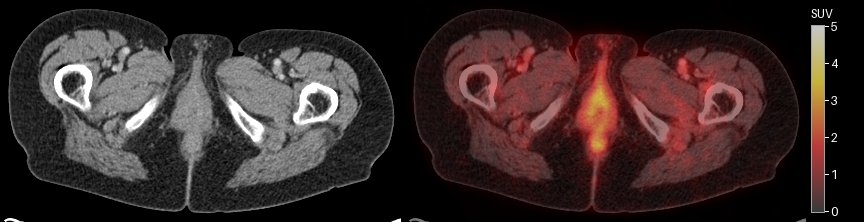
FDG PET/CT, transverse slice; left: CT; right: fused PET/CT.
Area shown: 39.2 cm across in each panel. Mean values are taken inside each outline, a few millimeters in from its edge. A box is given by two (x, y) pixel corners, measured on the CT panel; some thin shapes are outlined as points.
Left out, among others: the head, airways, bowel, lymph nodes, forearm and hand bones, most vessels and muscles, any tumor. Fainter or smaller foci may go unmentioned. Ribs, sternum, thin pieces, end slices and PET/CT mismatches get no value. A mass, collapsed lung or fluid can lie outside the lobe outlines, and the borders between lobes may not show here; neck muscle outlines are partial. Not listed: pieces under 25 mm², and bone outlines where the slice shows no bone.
Pelvis.
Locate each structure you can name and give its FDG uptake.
Anatomy and uptake:
Left gluteus maximus: (234, 130)-(330, 186); SUVmean 0.6
Right gluteus maximus: (65, 116)-(143, 177); SUVmean 0.6
Left inferior pubic (ischiopubic) ramus and ischium: outline (227, 96) (263, 126) (260, 142) (254, 142) (236, 122) (228, 108); SUVmean 0.7
Right inferior pubic (ischiopubic) ramus and ischium: outline (156, 96) (155, 108) (140, 125) (130, 131) (125, 126) (127, 121)
Left femur: (294, 82)-(337, 125); SUVmean 0.8
Right femur: (54, 64)-(92, 110); SUVmean 0.7